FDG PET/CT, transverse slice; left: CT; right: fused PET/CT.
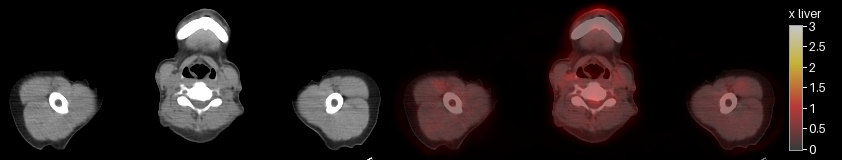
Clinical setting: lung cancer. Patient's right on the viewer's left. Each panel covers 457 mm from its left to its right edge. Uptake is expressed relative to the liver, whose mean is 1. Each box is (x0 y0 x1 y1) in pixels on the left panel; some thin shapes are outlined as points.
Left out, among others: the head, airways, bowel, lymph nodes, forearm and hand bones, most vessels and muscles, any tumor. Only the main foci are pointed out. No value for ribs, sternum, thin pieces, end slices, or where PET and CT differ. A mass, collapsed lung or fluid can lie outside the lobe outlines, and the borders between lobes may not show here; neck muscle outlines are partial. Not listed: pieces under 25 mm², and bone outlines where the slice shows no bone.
Level of the middle cervical spine.
Left deep back muscles (part) at (204 112 218 125). The right deep back muscles (part) are at (178 113 190 123). The left humerus is at (326 92 342 112), mean uptake 0.4 times the liver's. The right humerus is at (49 92 67 112), mean uptake 0.4 times the liver's. Cervical vertebrae (parts of two levels): (175 84 220 99) and (179 97 191 106) and (178 99 186 104) and (204 99 221 109).